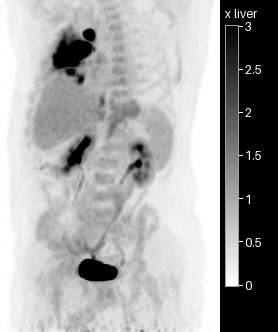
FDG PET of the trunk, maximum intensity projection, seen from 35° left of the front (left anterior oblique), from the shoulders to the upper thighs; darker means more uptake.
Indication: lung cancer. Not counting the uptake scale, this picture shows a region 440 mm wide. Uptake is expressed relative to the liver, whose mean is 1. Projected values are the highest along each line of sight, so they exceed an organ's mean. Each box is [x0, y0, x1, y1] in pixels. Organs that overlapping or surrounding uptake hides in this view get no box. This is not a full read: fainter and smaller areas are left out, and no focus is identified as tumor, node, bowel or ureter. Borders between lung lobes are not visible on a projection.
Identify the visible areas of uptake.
[{"structure": "liver", "location": "[31, 74, 118, 152]", "uptake": "projected value about 1.2 x the liver's mean"}, {"structure": "spleen", "location": "[132, 101, 172, 172]", "uptake": "projected value about 0.9 x the liver's mean"}, {"structure": "right kidney", "location": "[57, 129, 99, 182]", "uptake": "peak over 3 x liver, where the scale ends"}, {"structure": "left kidney", "location": "[122, 134, 156, 192]", "uptake": "peak over 3 x liver, where the scale ends"}, {"structure": "urinary bladder", "location": "[73, 259, 119, 282]", "uptake": "peak over 3 x liver, where the scale ends"}]
An area of increased uptake lies in the chest, right of the midline, covering [49, 26, 97, 84]; peak over 3 x liver, where the scale ends.